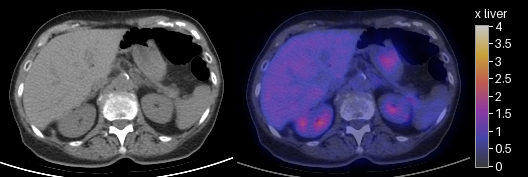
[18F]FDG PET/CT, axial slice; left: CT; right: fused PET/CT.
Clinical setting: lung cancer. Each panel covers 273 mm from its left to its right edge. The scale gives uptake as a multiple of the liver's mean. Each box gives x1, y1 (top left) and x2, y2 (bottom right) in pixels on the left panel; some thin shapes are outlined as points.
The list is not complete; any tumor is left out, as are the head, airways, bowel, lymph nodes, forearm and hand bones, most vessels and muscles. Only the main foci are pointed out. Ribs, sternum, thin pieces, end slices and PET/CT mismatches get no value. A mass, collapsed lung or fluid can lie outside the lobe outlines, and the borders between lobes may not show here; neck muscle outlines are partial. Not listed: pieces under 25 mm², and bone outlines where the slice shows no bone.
Abdominal level.
Right adrenal gland: x1=87 y1=90 x2=96 y2=99. The left kidney is at x1=141 y1=94 x2=172 y2=122, mean uptake 1.1 times the liver's. Right kidney, x1=59 y1=104 x2=95 y2=136, mean uptake 1.3 times the liver's. The liver is at x1=23 y1=28 x2=126 y2=128, here 1.0 times the whole liver's mean. Pancreas: x1=157 y1=83 x2=177 y2=96. The spleen is at x1=175 y1=85 x2=210 y2=128, mean uptake 0.6 times the liver's. Stomach, x1=132 y1=41 x2=165 y2=82, mean uptake 1.1 times the liver's. Aorta, x1=112 y1=74 x2=132 y2=90, mean uptake 0.7 times the liver's. Inferior vena cava at x1=92 y1=77 x2=106 y2=90. Left deep back muscles, x1=126 y1=133 x2=170 y2=154, mean uptake 0.4 times the liver's. Right deep back muscles x1=72 y1=136 x2=118 y2=157: mean uptake 0.4 times the liver's. Left psoas: x1=138 y1=115 x2=142 y2=121. The right psoas is at x1=99 y1=116 x2=102 y2=124. Vertebra: x1=104 y1=98 x2=135 y2=119 and x1=110 y1=126 x2=132 y2=151. The right ribs are at x1=24 y1=62 x2=29 y2=69 and x1=18 y1=84 x2=22 y2=95 and x1=32 y1=126 x2=41 y2=136 and x1=70 y1=142 x2=81 y2=145. The left ribs are at x1=205 y1=54 x2=211 y2=62 and x1=211 y1=73 x2=216 y2=83 and x1=200 y1=109 x2=208 y2=122 and x1=159 y1=137 x2=170 y2=140.